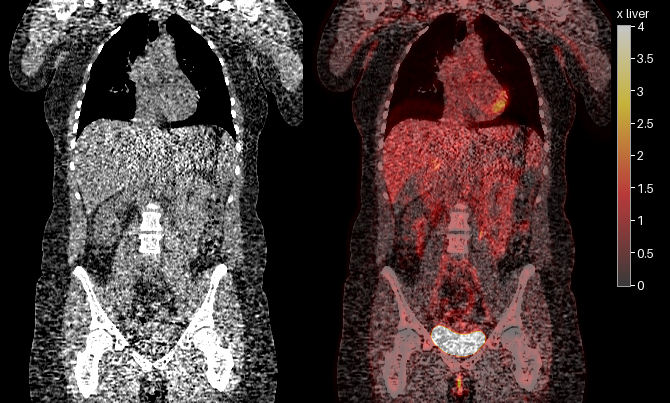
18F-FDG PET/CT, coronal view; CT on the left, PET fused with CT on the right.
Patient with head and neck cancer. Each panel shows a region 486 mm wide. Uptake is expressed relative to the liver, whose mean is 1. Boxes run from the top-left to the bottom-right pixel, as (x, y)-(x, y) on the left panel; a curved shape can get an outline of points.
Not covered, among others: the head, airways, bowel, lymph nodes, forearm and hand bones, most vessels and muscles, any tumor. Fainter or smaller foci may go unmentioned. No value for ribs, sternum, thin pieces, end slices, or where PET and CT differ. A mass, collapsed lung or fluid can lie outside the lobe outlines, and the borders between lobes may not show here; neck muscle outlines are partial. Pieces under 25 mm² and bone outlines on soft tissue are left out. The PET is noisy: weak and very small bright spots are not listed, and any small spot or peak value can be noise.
The plane lies in the middle of the trunk.
Urinary bladder, (136, 341)-(172, 352), peak over 4 x liver, where the scale ends. Right kidney: (93, 202)-(117, 247). The liver is at (74, 120)-(169, 213) and (170, 130)-(187, 137), here 1.1 times the whole liver's mean. Left lower lobe, outline (207, 107) (227, 108) (233, 140) (224, 129) (211, 124) (170, 128) (172, 125) (180, 125) (187, 122) (198, 108), mean uptake 0.2 times the liver's. The right lower lobe is at (77, 107)-(134, 137), mean uptake 0.5 times the liver's. The right middle lobe is at (81, 79)-(134, 112), mean uptake 0.3 times the liver's. Left upper lobe (165, 16)-(229, 107): mean uptake 0.2 times the liver's. Right upper lobe (89, 15)-(147, 83): mean uptake 0.2 times the liver's. The pancreas is at (173, 155)-(207, 175), mean uptake 1.0 times the liver's. Spleen, (215, 135)-(234, 181), mean uptake 0.7 times the liver's. Stomach, (165, 127)-(211, 162), mean uptake 0.8 times the liver's. The myocardium is at outline (178, 81) (189, 82) (196, 89) (198, 95) (196, 112) (186, 119) (169, 119) (164, 115) (164, 110) (177, 116) (178, 114) (186, 113) (192, 105) (192, 95) (183, 85) (176, 84), mean uptake 1.3 times the liver's. Left atrium, (155, 84)-(175, 109), mean uptake 0.9 times the liver's. Right atrium, (136, 85)-(155, 112), mean uptake 0.8 times the liver's. Left ventricle, (167, 85)-(191, 115), mean uptake 1.1 times the liver's. Aorta (153, 157)-(164, 198) and (153, 41)-(172, 58) and (153, 76)-(155, 80): mean uptake 0.9 times the liver's. Left iliac artery: (160, 261)-(168, 283). Right iliac artery at (127, 289)-(130, 296) and (131, 280)-(132, 286). Left iliac vein at (147, 261)-(161, 273). Left external iliac vein: (178, 306)-(184, 323). Right iliac vein at (131, 256)-(140, 279) and (121, 296)-(128, 316). Inferior vena cava (134, 108)-(153, 135) and (132, 166)-(145, 203): mean uptake 1.0 times the liver's. Pulmonary artery, (153, 56)-(175, 71), mean uptake 0.8 times the liver's. The left gluteus medius is at (219, 276)-(241, 340), mean uptake 0.3 times the liver's. The right gluteus medius is at (61, 278)-(81, 354), mean uptake 0.3 times the liver's. Left gluteus minimus, (213, 297)-(226, 340), mean uptake 0.3 times the liver's. Right gluteus minimus, (79, 296)-(89, 336), mean uptake 0.3 times the liver's. Left iliopsoas (164, 221)-(210, 318): mean uptake 0.3 times the liver's. Right iliopsoas (89, 224)-(134, 320): mean uptake 0.3 times the liver's. The left ilium, acetabulum and pubic body are at outline (220, 264) (223, 264) (226, 268) (226, 270) (225, 271) (225, 273) (223, 274) (223, 275) (218, 281) (218, 285) (216, 287) (216, 289) (214, 290) (214, 294) (213, 295) (213, 299) (212, 300) (212, 305) (211, 306) (211, 318) (212, 319) (212, 323) (213, 324) (213, 326) (212, 327) (198, 327) (197, 329) (194, 331) (194, 332) (196, 333) (194, 334) (194, 336) (192, 340) (191, 340) (189, 343) (189, 348) (181, 348) (180, 346) (176, 346) (172, 352) (172, 357) (170, 358) (166, 363) (166, 364) (163, 368) (163, 370) (157, 370) (157, 369) (155, 367) (154, 367) (153, 365) (153, 363) (156, 361) (158, 361) (159, 359) (161, 358) (163, 358) (164, 356) (167, 354) (168, 352) (171, 352) (172, 350) (175, 348) (176, 346) (176, 344) (178, 342) (178, 340) (180, 338) (180, 337) (182, 336) (182, 334) (184, 333) (184, 331) (186, 330) (186, 328) (189, 326) (190, 321) (192, 320) (192, 318) (194, 316) (194, 315) (195, 315) (197, 313) (197, 311) (199, 310) (199, 308) (201, 305) (201, 303) (203, 302) (204, 297) (206, 296) (206, 293) (208, 292) (208, 289) (210, 286) (210, 283) (211, 282) (211, 276) (212, 275) (212, 271) (214, 270) (214, 268) (215, 267) (217, 267) (218, 265), mean uptake 0.6 times the liver's. Right ilium and acetabulum outline (76, 267) (81, 267) (85, 271) (100, 307) (126, 341) (127, 346) (125, 348) (115, 349) (115, 340) (110, 338) (107, 333) (92, 332) (90, 330) (92, 315) (89, 299) (81, 281) (77, 276) (74, 276) (73, 271): mean uptake 0.6 times the liver's. Right pubic bone (132, 350)-(150, 370): mean uptake 0.8 times the liver's. The left clavicle is at (205, 0)-(214, 5). The right clavicle is at (99, 0)-(106, 3). Left femur, (192, 328)-(232, 390), mean uptake 0.5 times the liver's. Right femur, (74, 330)-(111, 398), mean uptake 0.5 times the liver's. Left humerus, (236, 0)-(260, 21), mean uptake 0.5 times the liver's. Right humerus, (51, 0)-(75, 20), mean uptake 0.4 times the liver's. The left scapula is at (219, 0)-(231, 11), mean uptake 0.6 times the liver's. Right scapula: (84, 0)-(92, 8). The vertebrae (parts of four levels) are at (151, 0)-(158, 5) and (147, 204)-(155, 207) and (140, 212)-(160, 229) and (139, 234)-(160, 253), mean uptake 0.9 times the liver's. The right ribs are at (111, 26)-(119, 34) and (98, 45)-(102, 52) and (87, 63)-(91, 71) and (82, 84)-(84, 91) and (78, 100)-(81, 106) and (75, 111)-(79, 118) and (73, 123)-(76, 132) and (71, 139)-(74, 148) and (70, 163)-(73, 169) and (75, 192)-(79, 198). Left ribs: (191, 25)-(199, 33) and (208, 41)-(212, 47) and (219, 59)-(222, 65) and (225, 78)-(227, 84) and (230, 98)-(233, 105) and (231, 110)-(235, 118) and (234, 125)-(237, 132) and (236, 142)-(240, 150) and (235, 166)-(238, 173) and (228, 195)-(231, 201).
Increased uptake in or close to the urinary bladder lies at (123, 325)-(177, 355); peak over 4 x liver, where the scale ends. The bladder's uptake reaches beyond its CT outline.
Focal uptake in the region below the hip bones, near the midline, at (149, 378)-(152, 387): peak uptake 3.0 times the liver's mean.